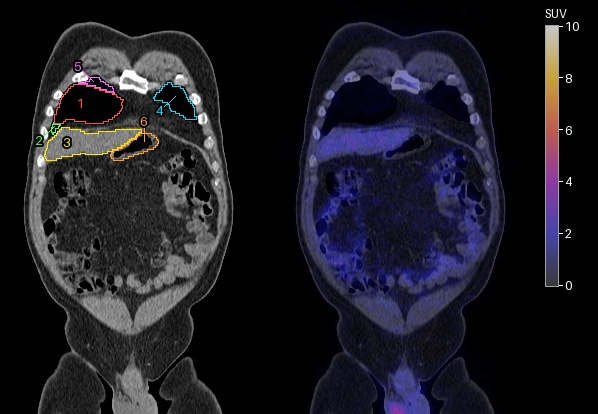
[18F]FDG PET/CT, coronal reformat; left: CT; right: fused PET/CT.
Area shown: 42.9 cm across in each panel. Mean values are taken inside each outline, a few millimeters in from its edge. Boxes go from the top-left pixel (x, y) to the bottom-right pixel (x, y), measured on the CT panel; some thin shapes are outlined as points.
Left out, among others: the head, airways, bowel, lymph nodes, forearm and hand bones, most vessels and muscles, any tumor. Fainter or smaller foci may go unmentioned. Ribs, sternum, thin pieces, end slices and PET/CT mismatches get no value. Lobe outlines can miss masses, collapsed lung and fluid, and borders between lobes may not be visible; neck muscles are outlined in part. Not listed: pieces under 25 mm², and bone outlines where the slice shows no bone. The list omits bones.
The plane lies in the front part of the trunk.
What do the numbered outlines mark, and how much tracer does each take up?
1: right middle lobe, SUVmean 0.3, well below the liver
2: right lower lobe
3: liver, SUVmean 1.8
4: left upper lobe, SUVmean 0.3, well below the liver
5: right upper lobe
6: stomach, SUVmean 0.5, well below the liver